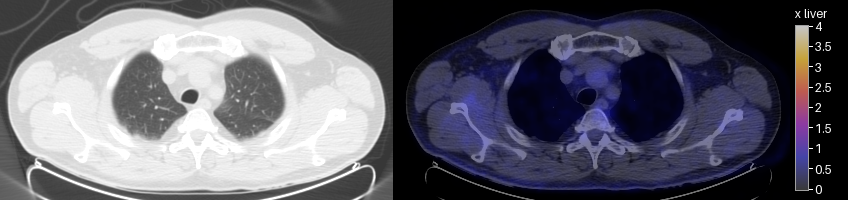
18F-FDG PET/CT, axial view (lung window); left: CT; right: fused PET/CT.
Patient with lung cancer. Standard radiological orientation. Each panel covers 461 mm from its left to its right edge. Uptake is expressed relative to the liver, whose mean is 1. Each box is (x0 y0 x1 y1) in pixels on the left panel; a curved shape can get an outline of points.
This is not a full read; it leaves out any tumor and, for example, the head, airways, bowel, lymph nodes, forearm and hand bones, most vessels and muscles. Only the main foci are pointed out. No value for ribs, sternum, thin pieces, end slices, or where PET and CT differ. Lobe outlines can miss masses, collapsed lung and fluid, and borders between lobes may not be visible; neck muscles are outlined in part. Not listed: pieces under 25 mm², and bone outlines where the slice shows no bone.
Chest.
The lower lobe of the left lung is at (229 117 273 140). Upper lobe of the left lung (214 53 285 131): about 0.2 x liver. Upper lobe of the right lung (112 50 186 140): about 0.2 x liver. Aorta: (193 69 204 81). Left paraspinal muscles, (203 150 230 170), about 0.2 x liver. Right paraspinal muscles, (164 149 193 171), about 0.2 x liver. The left scapula is at outline 334,108 343,109 345,117 332,121 317,139 315,143 321,155 319,156 323,159 322,163 314,163 314,153 310,153 312,149 306,145 266,155 270,149 281,149 306,140 321,127 329,111. The right scapula is at outline 57,102 69,105 72,118 88,136 118,143 127,152 127,156 124,157 105,145 93,144 88,149 86,159 78,160 75,155 84,149 81,145 85,141 66,114 53,112. Sternum: (172 31 225 52). Vertebrae (parts of two levels), (182 109 212 130) and (169 134 192 151) and (202 135 227 154) and (187 145 205 167), about 0.5 x liver. The right ribs are at (152 48 156 53) and (107 61 122 88) and (111 126 132 146) and (179 129 183 133). Left ribs: (237 45 242 53) and (272 58 285 84) and (264 120 288 144) and (212 126 240 151).